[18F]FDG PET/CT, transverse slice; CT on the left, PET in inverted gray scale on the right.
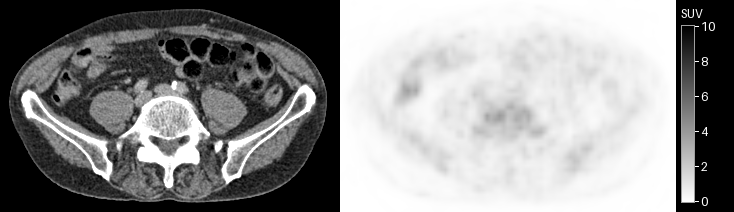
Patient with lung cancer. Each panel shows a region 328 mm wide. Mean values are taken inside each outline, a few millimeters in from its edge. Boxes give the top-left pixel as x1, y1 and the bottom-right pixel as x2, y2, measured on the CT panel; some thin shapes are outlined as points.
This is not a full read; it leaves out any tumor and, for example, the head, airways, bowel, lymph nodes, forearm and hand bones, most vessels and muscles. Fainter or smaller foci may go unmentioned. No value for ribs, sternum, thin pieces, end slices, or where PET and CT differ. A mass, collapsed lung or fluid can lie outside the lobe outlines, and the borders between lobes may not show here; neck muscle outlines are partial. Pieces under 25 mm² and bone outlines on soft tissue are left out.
Pelvis.
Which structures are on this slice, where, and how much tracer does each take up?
| Structure | Location | Uptake |
|---|---|---|
| left common iliac artery | x1=173 y1=80 x2=189 y2=93 | - |
| right iliac artery | x1=134 y1=79 x2=147 y2=92 | - |
| left common iliac vein | x1=154 y1=83 x2=178 y2=95 | - |
| right common iliac vein | x1=134 y1=91 x2=149 y2=107 | - |
| left paraspinal muscles | x1=177 y1=165 x2=218 y2=196 | mean SUV 0.6 |
| right paraspinal muscles | x1=116 y1=159 x2=163 y2=196 | mean SUV 0.7 |
| left gluteus medius | outline 301,117 300,130 278,158 261,169 250,172 245,169 254,151 288,123 | mean SUV 0.7 |
| right gluteus medius | outline 36,123 72,143 86,157 87,166 77,166 56,152 40,135 | mean SUV 0.8 |
| left psoas muscle | x1=202 y1=90 x2=243 y2=127 | mean SUV 0.8 |
| left iliacus muscle | outline 284,107 286,107 281,115 267,126 254,130 247,135 239,136 242,131 261,122 | - |
| right psoas muscle | x1=91 y1=91 x2=132 y2=127 | mean SUV 0.9 |
| right iliacus muscle | x1=56 y1=114 x2=86 y2=132 | - |
| left iliac bone | outline 303,84 308,84 314,92 309,111 255,147 243,164 239,177 226,183 223,165 228,160 229,142 256,135 279,121 | mean SUV 1.3 |
| right iliac bone | outline 26,90 35,92 52,118 88,138 105,142 105,157 111,164 108,180 94,172 91,162 73,143 26,115 22,103 | mean SUV 1.2 |
| sacrum | x1=215 y1=141 x2=222 y2=152 | - |
| vertebra | x1=123 y1=98 x2=208 y2=186 | mean SUV 2.4 |